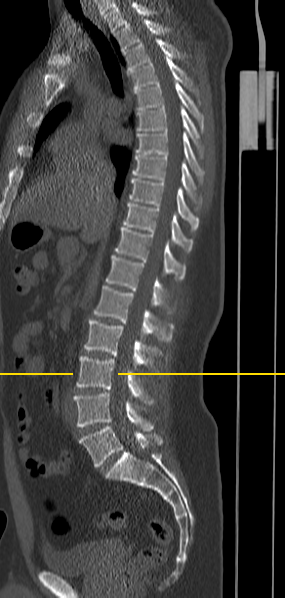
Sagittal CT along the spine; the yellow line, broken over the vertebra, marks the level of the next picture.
Level: L3.
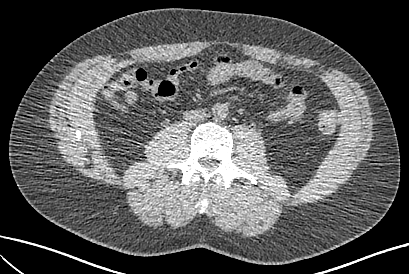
Axial CT, soft-tissue window.
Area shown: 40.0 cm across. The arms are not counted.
Tissue areas on this L3 slice:
Skeletal muscle: 184 cm², mean density 49 HU
Subcutaneous fat: 303 cm²
Visceral fat: 155 cm²